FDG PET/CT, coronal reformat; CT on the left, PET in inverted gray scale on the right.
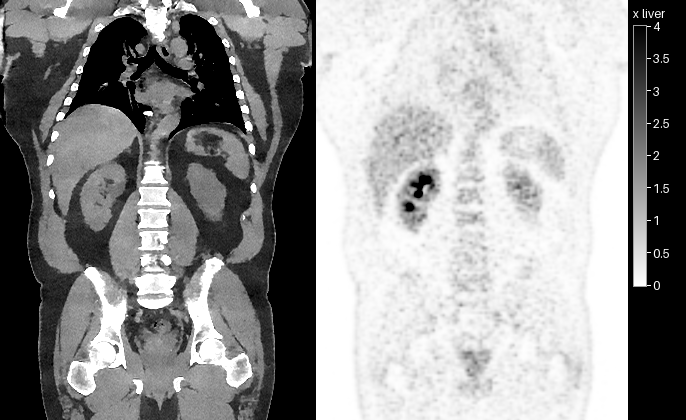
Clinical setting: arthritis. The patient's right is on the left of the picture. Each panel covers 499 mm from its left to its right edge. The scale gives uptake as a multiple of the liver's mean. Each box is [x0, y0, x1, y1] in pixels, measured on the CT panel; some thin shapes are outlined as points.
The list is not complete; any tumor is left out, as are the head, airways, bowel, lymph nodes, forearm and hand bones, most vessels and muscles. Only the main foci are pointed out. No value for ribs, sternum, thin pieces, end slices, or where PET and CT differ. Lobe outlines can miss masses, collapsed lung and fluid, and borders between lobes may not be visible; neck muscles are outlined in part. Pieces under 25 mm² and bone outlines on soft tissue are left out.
The plane lies in the back part of the trunk.
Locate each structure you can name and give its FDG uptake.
The right adrenal gland is at [126, 147, 129, 151]. Left kidney [187, 161, 225, 218]: mean uptake 1.2 times the liver's. The right kidney is at [80, 161, 125, 229], mean uptake 1.9 times the liver's. Liver [51, 104, 135, 213]: mean uptake on this slice 1.0 times the whole liver's mean. Left lower lobe, [169, 81, 245, 136], mean uptake 0.3 times the liver's. The right lower lobe is at [65, 71, 150, 130], mean uptake 0.3 times the liver's. Right middle lobe at [93, 69, 120, 74]. The left upper lobe is at [179, 14, 233, 85], mean uptake 0.3 times the liver's. Right upper lobe, [83, 17, 145, 70], mean uptake 0.3 times the liver's. Spleen [185, 127, 249, 178]: mean uptake 0.9 times the liver's. Left atrium [146, 84, 172, 103]: mean uptake 0.8 times the liver's. Aorta [151, 112, 179, 148] and [170, 37, 187, 55] and [152, 150, 154, 154]: mean uptake 0.8 times the liver's. Portal and splenic vein: [217, 150, 220, 153]. Pulmonary artery, [178, 57, 190, 68], mean uptake 0.9 times the liver's. Left gluteus maximus: [243, 411, 248, 418]. Left gluteus medius [212, 269, 255, 349]: mean uptake 0.2 times the liver's. Right gluteus medius [59, 276, 92, 370]: mean uptake 0.2 times the liver's. The left gluteus minimus is at outline 211,302 215,302 223,324 237,344 236,349 230,346 216,328 210,313, mean uptake 0.3 times the liver's. The right gluteus minimus is at outline 94,304 98,306 100,311 100,325 93,339 79,358 76,359 77,350 80,348 89,328, mean uptake 0.3 times the liver's. The left psoas is at [168, 189, 195, 261], mean uptake 0.1 times the liver's. Left iliopsoas at [188, 270, 199, 294]. Right psoas [110, 192, 138, 276]: mean uptake 0.2 times the liver's. The right iliopsoas is at [103, 272, 120, 301]. Left ilium and acetabulum [188, 257, 223, 365]: mean uptake 0.4 times the liver's. The left inferior pubic (ischiopubic) ramus is at [173, 376, 182, 390]. Right ilium and acetabulum, outline 88,266 93,266 104,282 104,293 109,303 117,306 122,301 123,315 118,326 118,334 120,335 125,366 120,363 112,366 116,352 106,344 91,344 93,337 100,330 103,311 100,297 94,288 93,282 85,274 84,270, mean uptake 0.4 times the liver's. Right inferior pubic (ischiopubic) ramus: [133, 379, 141, 393]. Sacrum [138, 296, 172, 306]: mean uptake 0.5 times the liver's. The left femur is at [199, 339, 251, 385], mean uptake 0.1 times the liver's. Right femur [67, 341, 114, 394]: mean uptake 0.1 times the liver's. The left scapula is at [240, 0, 258, 16], mean uptake 0.4 times the liver's. Right scapula [53, 0, 71, 18]: mean uptake 0.4 times the liver's. The vertebrae (parts of 10 levels) are at [138, 0, 146, 3] and [141, 1, 171, 21] and [147, 22, 165, 36] and [146, 160, 157, 161] and [141, 165, 165, 181] and [138, 186, 169, 204] and [138, 209, 168, 225] and [140, 230, 167, 249] and [140, 254, 155, 265] and [161, 255, 170, 264] and [145, 262, 162, 270] and [135, 274, 174, 293], mean uptake 0.8 times the liver's. Right ribs at [113, 7, 136, 15] and [94, 24, 103, 30] and [83, 46, 89, 55] and [76, 66, 81, 73] and [71, 84, 76, 90] and [63, 97, 71, 104] and [56, 112, 64, 120] and [51, 131, 57, 140] and [47, 155, 52, 165] and [49, 190, 53, 198]. The left ribs are at [177, 1, 196, 11] and [208, 16, 217, 23] and [222, 39, 228, 45] and [229, 56, 234, 64] and [233, 75, 238, 81] and [236, 90, 243, 98] and [241, 105, 248, 113] and [244, 121, 251, 130] and [249, 145, 254, 154] and [250, 182, 255, 191].
Increased uptake in or close to the left kidney lies at [198, 184, 204, 188]; peak uptake 2.8 times the liver's mean. Increased uptake in or close to the right kidney lies at [86, 200, 101, 211], [93, 171, 118, 199] and [96, 216, 98, 219]; brightest of these: peak over 4 x liver, where the scale ends.
There is increased uptake at [151, 352, 154, 353] (peak uptake 2.1 times the liver's mean).